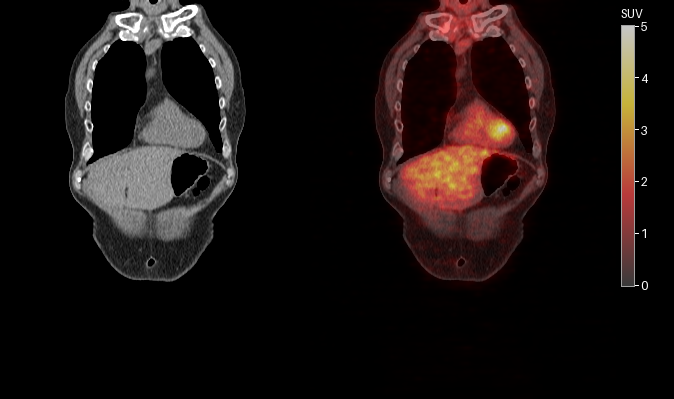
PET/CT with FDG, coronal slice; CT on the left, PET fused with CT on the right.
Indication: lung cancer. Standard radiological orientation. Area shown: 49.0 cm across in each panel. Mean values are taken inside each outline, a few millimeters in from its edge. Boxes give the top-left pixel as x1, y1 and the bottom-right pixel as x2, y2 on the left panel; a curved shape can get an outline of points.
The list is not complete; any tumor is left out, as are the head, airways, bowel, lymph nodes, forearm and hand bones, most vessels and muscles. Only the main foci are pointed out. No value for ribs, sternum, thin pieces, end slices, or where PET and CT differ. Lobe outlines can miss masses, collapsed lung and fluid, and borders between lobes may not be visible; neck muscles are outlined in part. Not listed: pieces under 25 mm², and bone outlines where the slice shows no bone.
The plane lies in the front part of the trunk.
The liver is at x1=84 y1=146 x2=183 y2=213, SUVmean 2.2. Right middle lobe, x1=89 y1=103 x2=139 y2=160, SUVmean 0.3. The left upper lobe is at x1=162 y1=37 x2=221 y2=151, SUVmean 0.3. Right upper lobe x1=92 y1=41 x2=144 y2=104: SUVmean 0.3. The stomach is at x1=169 y1=152 x2=208 y2=196, SUVmean 0.5. The left thyroid lobe is at x1=152 y1=4 x2=162 y2=12. The right thyroid lobe is at x1=143 y1=2 x2=151 y2=14. Myocardium, x1=181 y1=118 x2=206 y2=145, peak SUV 4.5 in this picture. Left ventricle at x1=190 y1=126 x2=201 y2=139. The right ventricle is at x1=143 y1=99 x2=193 y2=147, SUVmean 1.7. The aorta is at x1=144 y1=69 x2=152 y2=81. Left clavicle, x1=162 y1=6 x2=196 y2=31, SUVmean 0.8. Right clavicle, x1=115 y1=13 x2=141 y2=33, SUVmean 1.3. Right ribs: x1=119 y1=32 x2=121 y2=35 and x1=104 y1=45 x2=109 y2=51 and x1=92 y1=60 x2=97 y2=68 and x1=86 y1=81 x2=92 y2=91 and x1=84 y1=101 x2=90 y2=110 and x1=84 y1=120 x2=92 y2=130 and x1=84 y1=142 x2=88 y2=145. Left ribs: x1=181 y1=26 x2=191 y2=36 and x1=200 y1=45 x2=203 y2=51 and x1=209 y1=58 x2=214 y2=66 and x1=215 y1=77 x2=220 y2=87 and x1=219 y1=97 x2=223 y2=108 and x1=219 y1=118 x2=225 y2=128.